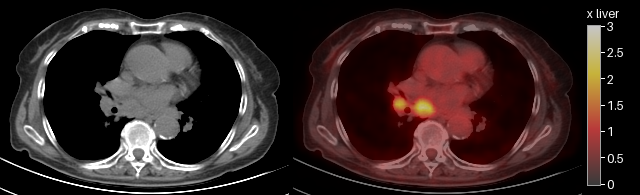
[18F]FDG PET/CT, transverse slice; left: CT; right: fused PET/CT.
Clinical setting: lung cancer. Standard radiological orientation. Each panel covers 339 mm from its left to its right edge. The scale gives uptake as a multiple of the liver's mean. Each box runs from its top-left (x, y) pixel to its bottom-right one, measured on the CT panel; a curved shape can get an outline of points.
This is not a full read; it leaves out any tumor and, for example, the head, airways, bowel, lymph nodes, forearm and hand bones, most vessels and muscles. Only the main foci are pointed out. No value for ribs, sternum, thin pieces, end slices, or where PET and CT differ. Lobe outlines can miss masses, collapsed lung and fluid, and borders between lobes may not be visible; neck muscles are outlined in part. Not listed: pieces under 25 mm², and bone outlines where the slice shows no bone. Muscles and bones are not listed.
Thoracic level.
Lower lobe of the left lung, (159, 111) to (229, 163), about 0.3 x liver. Lower lobe of the right lung (47, 105) to (128, 159): about 0.3 x liver. The middle lobe of the right lung is at (50, 57) to (119, 110), about 0.3 x liver. Upper lobe of the left lung, (170, 32) to (240, 127), about 0.2 x liver. Upper lobe of the right lung, outline (96, 30) (137, 37) (128, 44) (120, 60) (75, 56) (64, 61) (56, 71) (50, 87) (49, 104) (55, 111) (47, 116) (45, 89) (48, 65) (66, 43), about 0.2 x liver. Left atrium, (135, 85) to (176, 109), about 0.8 x liver. Aorta, (129, 46) to (165, 81) and (155, 116) to (178, 138), about 0.8 x liver. Right ventricular outflow tract where it becomes the main pulmonary artery: (167, 46) to (190, 71).
There is a focus of increased uptake in the chest, near the midline, next to the left atrium (up to 2.5 x liver), at (119, 99) to (141, 115). A focus of increased uptake lies in the chest, right of the midline, next to the lower lobe of the right lung and the middle lobe of the right lung, at (101, 98) to (113, 109); up to 2.1 x liver.